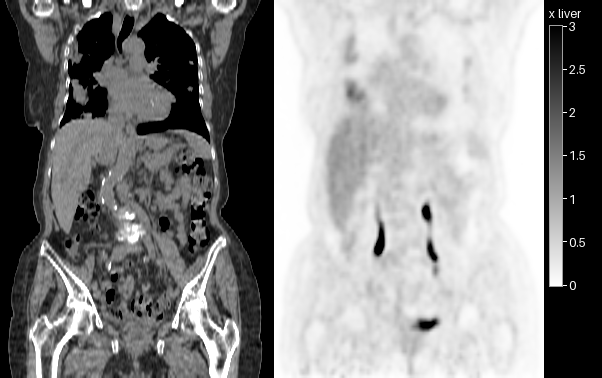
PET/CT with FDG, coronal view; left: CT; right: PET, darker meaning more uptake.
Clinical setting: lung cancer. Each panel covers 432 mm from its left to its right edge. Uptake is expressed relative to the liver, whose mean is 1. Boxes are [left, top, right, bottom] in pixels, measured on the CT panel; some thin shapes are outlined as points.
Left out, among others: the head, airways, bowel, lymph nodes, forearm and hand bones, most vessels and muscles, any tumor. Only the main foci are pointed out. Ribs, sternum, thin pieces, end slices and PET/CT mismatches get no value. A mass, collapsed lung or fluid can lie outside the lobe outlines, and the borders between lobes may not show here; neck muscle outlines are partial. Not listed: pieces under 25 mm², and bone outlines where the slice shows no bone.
The plane lies in the middle of the trunk.
On this slice:
- Left adrenal gland: [138, 169, 146, 174] and [137, 159, 140, 168]
- Urinary bladder: [147, 322, 156, 327]
- Liver: [51, 119, 108, 233] and [117, 134, 122, 146]; here 1.1 times the whole liver's mean
- Left lower lobe: outline 189,97 190,97 190,102 191,103 193,103 194,102 194,100 196,100 197,99 197,97 197,99 199,103 199,108 200,109 200,115 201,116 201,118 203,119 203,121 204,122 204,127 205,128 207,128 207,133 208,134 208,140 208,137 207,136 204,136 204,134 202,133 202,131 201,130 189,130 189,128 188,127 165,127 164,128 164,130 161,130 161,128 160,127 150,127 149,128 149,130 145,130 145,128 144,127 140,127 140,125 146,125 147,124 147,122 164,122 165,121 165,119 168,119 169,118 169,116 170,115 170,112 171,112 172,111 172,109 174,108 175,103 177,103 178,102 178,100 188,100 189,99; mean uptake 0.2 times the liver's
- Left upper lobe: [140, 12, 198, 99]; mean uptake 0.2 times the liver's
- Pancreas: [145, 150, 174, 171]; mean uptake 0.6 times the liver's
- Spleen: [175, 131, 210, 158]; mean uptake 0.5 times the liver's
- Stomach: [142, 134, 167, 152]; mean uptake 0.7 times the liver's
- Myocardium: [142, 91, 174, 121]
- Left atrium: [111, 78, 154, 115]; mean uptake 0.7 times the liver's
- Right atrium: [112, 106, 116, 111]
- Left ventricle: [144, 94, 163, 115]
- Aorta: [109, 137, 135, 186] and [101, 181, 116, 208] and [125, 37, 144, 52]; mean uptake 0.7 times the liver's
- Left iliac artery: [157, 259, 163, 265]
- Left external iliac artery: [175, 287, 178, 293]
- Right external iliac artery: [92, 281, 97, 290]
- Right iliac artery: [103, 256, 111, 265]
- Left iliac vein: [142, 237, 155, 258]
- Left external iliac vein: [168, 287, 176, 296]
- Right iliac vein: [112, 244, 124, 258]
- Right external iliac vein: [94, 287, 100, 299]
- Inferior vena cava: [98, 109, 124, 165] and [106, 175, 111, 190]; mean uptake 0.8 times the liver's
- Portal and splenic vein: [142, 156, 148, 158]
- Pulmonary artery: [131, 59, 144, 71] and [107, 69, 124, 80]; mean uptake 0.7 times the liver's
- Left gluteus medius: [215, 250, 235, 315]; mean uptake 0.3 times the liver's
- Right gluteus medius: [29, 259, 52, 321]; mean uptake 0.4 times the liver's
- Left gluteus minimus: [205, 275, 218, 318]; mean uptake 0.3 times the liver's
- Right gluteus minimus: [45, 269, 66, 318]; mean uptake 0.4 times the liver's
- Left iliopsoas: outline 154,231 156,234 165,234 168,240 174,244 185,269 189,269 194,259 197,256 201,256 202,253 207,256 204,268 201,269 196,277 189,280 185,286 180,286 165,265; mean uptake 0.3 times the liver's
- Right iliopsoas: [65, 256, 93, 286]; mean uptake 0.4 times the liver's
- Left ilium and acetabulum: outline 219,237 225,237 226,243 225,246 218,250 204,287 203,296 206,308 189,308 188,311 184,312 184,315 179,316 177,327 172,327 185,287 189,281 196,278 205,268 208,253 216,241 219,240; mean uptake 0.4 times the liver's
- Left inferior pubic (ischiopubic) ramus: [157, 341, 163, 352]
- Right ilium and acetabulum: outline 43,241 46,241 50,247 50,252 54,253 62,262 62,265 69,269 76,278 79,278 86,290 89,291 89,296 94,303 101,327 97,327 95,319 91,318 89,311 84,311 83,308 70,308 67,305 69,294 64,278 54,268 50,259 46,258 45,255 41,255 40,250; mean uptake 0.4 times the liver's
- Right inferior pubic (ischiopubic) ramus: [112, 341, 117, 352]
- Left clavicle: [175, 0, 182, 5]
- Right clavicle: [83, 0, 90, 5]
- Left femur: [182, 306, 238, 377]; mean uptake 0.2 times the liver's
- Right femur: [29, 306, 91, 377]; mean uptake 0.3 times the liver's
- Left humerus: [212, 0, 235, 11]; mean uptake 0.4 times the liver's
- Right humerus: [34, 0, 53, 15]; mean uptake 0.3 times the liver's
- Vertebrae (parts of three levels): [125, 0, 141, 8] and [125, 212, 133, 218] and [128, 228, 135, 230] and [128, 231, 143, 240]
- Right ribs: [91, 12, 100, 18] and [75, 25, 80, 33] and [68, 37, 72, 43] and [65, 47, 68, 55] and [64, 62, 66, 71] and [66, 78, 68, 86] and [64, 94, 67, 102] and [58, 116, 62, 124] and [51, 141, 53, 149] and [48, 169, 50, 174]
- Left ribs: [167, 16, 177, 24] and [186, 31, 191, 36] and [196, 44, 199, 52] and [198, 56, 201, 65] and [199, 72, 201, 80] and [199, 84, 202, 93] and [199, 100, 202, 108] and [205, 122, 209, 130] and [211, 147, 214, 158] and [214, 178, 217, 183]
There is a focus of increased uptake in the chest, right of the midline (peak uptake 1.9 times the liver's mean), at [73, 84, 88, 99].
There is also increased uptake at [147, 206, 156, 221] (peak over 3 x liver, where the scale ends), outside the named organs. Uptake is also increased at [100, 222, 110, 255] and [153, 241, 163, 261] (highest among them: peak over 3 x liver, where the scale ends).